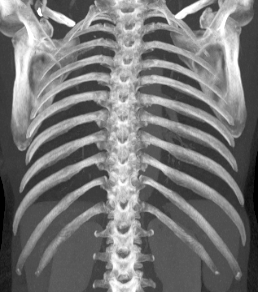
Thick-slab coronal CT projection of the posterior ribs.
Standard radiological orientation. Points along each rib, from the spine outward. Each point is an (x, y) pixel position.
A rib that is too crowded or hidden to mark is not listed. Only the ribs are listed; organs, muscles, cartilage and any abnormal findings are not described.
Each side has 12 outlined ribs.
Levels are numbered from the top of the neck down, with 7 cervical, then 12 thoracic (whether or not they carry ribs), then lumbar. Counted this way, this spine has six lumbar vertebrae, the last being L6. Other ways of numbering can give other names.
Right 1st rib: (97, 8)
Right 2nd rib: (99, 17)
Right 3rd rib: (100, 27)
Right 4th rib: (100, 42) (79, 47)
Right 5th rib: (99, 58) (77, 65)
Right 6th rib: (96, 76) (74, 81)
Right 7th rib: (94, 96) (73, 99) (52, 109)
Right 8th rib: (94, 116) (73, 122) (52, 131)
Right 9th rib: (94, 138) (73, 146) (52, 157)
Right 10th rib: (94, 159) (73, 169) (52, 180)
Right 11th rib: (94, 183) (73, 196) (53, 213)
Right 12th rib: (95, 209) (74, 225) (53, 247)
Left 1st rib: (155, 4)
Left 2nd rib: (157, 13) (179, 21)
Left 3rd rib: (158, 26) (179, 30)
Left 4th rib: (158, 44)
Left 5th rib: (156, 63) (176, 67) (195, 78)
Left 6th rib: (154, 78) (174, 84) (194, 92)
Left 7th rib: (152, 99) (173, 104) (194, 112)
Left 8th rib: (152, 119) (173, 126) (194, 134)
Left 9th rib: (152, 140) (173, 149) (194, 158)
Left 10th rib: (152, 161) (173, 175) (194, 185)
Left 11th rib: (152, 183) (174, 197) (195, 215)
Left 12th rib: (153, 210) (174, 227) (194, 244)